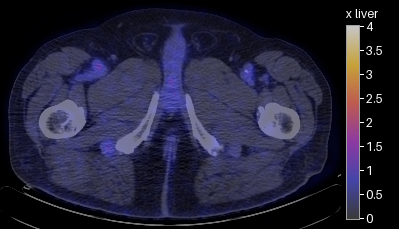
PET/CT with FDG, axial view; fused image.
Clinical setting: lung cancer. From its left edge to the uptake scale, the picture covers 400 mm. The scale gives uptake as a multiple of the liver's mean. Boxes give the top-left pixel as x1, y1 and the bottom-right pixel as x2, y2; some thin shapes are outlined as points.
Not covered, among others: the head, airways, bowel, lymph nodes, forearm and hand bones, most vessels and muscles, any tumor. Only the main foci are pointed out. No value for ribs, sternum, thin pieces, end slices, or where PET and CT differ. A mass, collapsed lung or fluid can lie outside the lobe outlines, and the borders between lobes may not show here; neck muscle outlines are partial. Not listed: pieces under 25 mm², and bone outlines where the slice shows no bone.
Pelvis.
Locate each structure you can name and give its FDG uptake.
[{"structure": "left gluteus maximus", "location": "x1=197 y1=152 x2=282 y2=201", "uptake": "mean uptake 0.2 times the liver's"}, {"structure": "right gluteus maximus", "location": "x1=45 y1=147 x2=132 y2=201", "uptake": "mean uptake 0.3 times the liver's"}, {"structure": "left iliopsoas", "location": "x1=261 y1=91 x2=271 y2=102"}, {"structure": "right iliopsoas", "location": "x1=69 y1=84 x2=83 y2=101"}, {"structure": "left inferior pubic (ischiopubic) ramus and ischium", "location": "outline 186,94 191,100 197,119 220,147 214,155 193,135 186,108", "uptake": "mean uptake 0.2 times the liver's"}, {"structure": "right inferior pubic (ischiopubic) ramus and ischium", "location": "outline 155,93 158,98 147,135 132,152 120,153 116,148 118,140 140,124", "uptake": "mean uptake 0.3 times the liver's"}, {"structure": "left femur", "location": "x1=259 y1=102 x2=299 y2=139", "uptake": "mean uptake 0.2 times the liver's"}, {"structure": "right femur", "location": "x1=39 y1=100 x2=84 y2=139", "uptake": "mean uptake 0.3 times the liver's"}]